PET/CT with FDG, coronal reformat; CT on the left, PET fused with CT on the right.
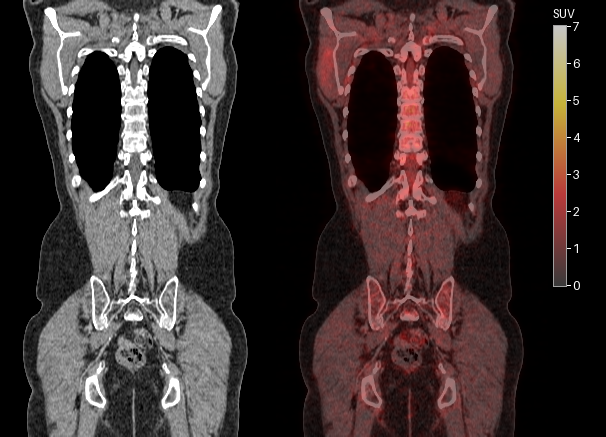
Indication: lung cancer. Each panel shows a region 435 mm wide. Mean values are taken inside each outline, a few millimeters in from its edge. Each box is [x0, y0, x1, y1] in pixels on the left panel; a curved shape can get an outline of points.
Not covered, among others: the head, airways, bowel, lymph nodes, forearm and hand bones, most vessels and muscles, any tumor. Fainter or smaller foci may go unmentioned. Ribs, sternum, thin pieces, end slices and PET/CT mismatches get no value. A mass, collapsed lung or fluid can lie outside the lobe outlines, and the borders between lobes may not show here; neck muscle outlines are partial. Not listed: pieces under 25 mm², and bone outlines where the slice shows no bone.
The plane lies in the back part of the trunk.
Left lower lobe [148, 51, 199, 143]: SUVmean 0.2. Right lower lobe, [71, 58, 119, 145], SUVmean 0.2. Left upper lobe: [162, 49, 173, 50]. The right upper lobe is at [88, 53, 105, 59]. Left deep back muscles, [137, 204, 176, 295] and [138, 15, 157, 42], SUVmean 0.8. Right deep back muscles [87, 203, 131, 297] and [111, 17, 131, 48]: SUVmean 0.8. The left gluteus maximus is at [176, 291, 227, 436], SUVmean 0.7. Right gluteus maximus [38, 291, 86, 436]: SUVmean 0.7. Left gluteus medius: [179, 306, 181, 310]. Right gluteus medius at [82, 285, 88, 305]. Left ilium, [159, 276, 176, 329], SUVmean 1.5. Left ischium, [162, 379, 178, 408], SUVmean 0.8. Left hip bone at [162, 364, 168, 372]. Right ilium, [90, 276, 108, 329], SUVmean 1.3. The right ischium is at [85, 375, 105, 406], SUVmean 1.0. Right hip bone: [97, 366, 101, 372]. Sacrum outline 129,289 133,291 134,296 142,300 147,298 151,302 156,298 156,305 162,313 161,325 159,325 154,315 134,297 122,305 106,325 104,313 110,307 111,302 128,298 131,295 130,290 127,292 and [124, 308, 142, 320]: SUVmean 1.2. Left scapula, outline 215,6 219,6 220,10 214,22 206,30 205,37 209,47 209,78 204,89 202,89 202,83 207,78 207,45 204,38 199,33 192,31 191,28 203,30 209,23 212,9, SUVmean 0.9. The right scapula is at outline 47,8 53,9 56,23 58,24 60,30 62,30 63,32 77,32 78,34 74,37 63,38 61,48 58,53 62,83 67,88 65,93 63,93 62,91 57,63 57,51 60,46 60,38 57,30 53,27 49,20 49,17 45,12 45,9, SUVmean 0.9. The vertebrae (parts of 17 levels) are at [134, 15, 138, 20] and [134, 24, 135, 29] and [132, 30, 136, 40] and [148, 36, 154, 44] and [113, 38, 117, 42] and [125, 43, 144, 53] and [136, 51, 145, 61] and [118, 53, 131, 61] and [124, 69, 129, 83] and [138, 69, 142, 83] and [123, 86, 145, 102] and [124, 103, 145, 117] and [123, 118, 145, 134] and [123, 135, 145, 151] and [124, 154, 129, 164] and [141, 154, 145, 164] and [120, 171, 131, 198] and [136, 171, 147, 198] and [143, 188, 148, 200] and [120, 189, 124, 200] and [154, 197, 159, 202] and [130, 201, 138, 215] and [120, 210, 123, 215] and [145, 210, 148, 215] and [132, 219, 135, 233] and [132, 240, 135, 254] and [130, 259, 135, 271] and [131, 272, 135, 284], SUVmean 2.3. Right ribs: [78, 49, 98, 57] and [101, 49, 117, 55] and [73, 66, 78, 74] and [118, 66, 123, 74] and [121, 81, 124, 91] and [68, 84, 73, 95] and [121, 98, 123, 106] and [68, 107, 72, 117] and [66, 129, 70, 140] and [118, 152, 122, 158] and [70, 154, 73, 162] and [73, 174, 80, 185] and outline 114,178 118,178 118,181 113,187 104,192 96,200 90,200 93,193 105,188. The left ribs are at [156, 36, 185, 44] and [148, 51, 154, 57] and [188, 54, 194, 61] and [142, 64, 148, 74] and [193, 71, 198, 80] and [143, 81, 146, 89] and [196, 88, 200, 97] and [199, 107, 203, 115] and [200, 126, 204, 136] and [200, 152, 204, 160] and [146, 152, 150, 158] and [149, 176, 156, 181] and [199, 178, 204, 187] and [193, 203, 195, 207].